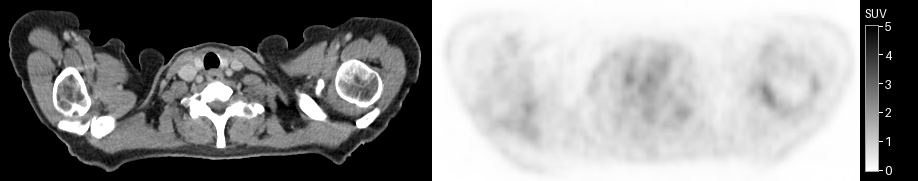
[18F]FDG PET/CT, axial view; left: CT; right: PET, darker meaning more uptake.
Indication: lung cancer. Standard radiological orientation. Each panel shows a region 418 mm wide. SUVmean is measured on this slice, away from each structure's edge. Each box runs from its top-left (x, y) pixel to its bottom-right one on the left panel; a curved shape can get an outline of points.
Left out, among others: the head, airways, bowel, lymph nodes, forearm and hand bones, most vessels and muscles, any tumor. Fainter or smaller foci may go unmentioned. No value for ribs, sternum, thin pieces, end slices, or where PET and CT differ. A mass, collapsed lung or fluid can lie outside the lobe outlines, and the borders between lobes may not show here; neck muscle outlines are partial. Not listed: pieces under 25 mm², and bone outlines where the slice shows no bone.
The slice passes through the lower neck.
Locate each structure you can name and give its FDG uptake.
Outlined structures:
- Left thyroid lobe: (219, 55) to (229, 68)
- Right thyroid lobe: (194, 58) to (203, 70)
- Left deep back muscles (part): (227, 117) to (255, 142); SUVmean 1.0
- Right deep back muscles (part): (181, 119) to (212, 141); SUVmean 1.0
- Left clavicle: (299, 95) to (326, 119); SUVmean 0.6
- Right clavicle: (91, 117) to (115, 136); SUVmean 1.3
- Left humerus: (336, 60) to (381, 107); SUVmean 0.7
- Right humerus: (52, 67) to (90, 118); SUVmean 0.8
- Left scapula: (357, 109) to (377, 127) and (316, 81) to (322, 93)
- Right scapula: (59, 117) to (92, 134)
- Vertebrae (parts of two levels): outline (216, 82) (228, 86) (231, 95) (226, 99) (210, 99) (205, 102) (206, 107) (216, 116) (222, 116) (229, 108) (235, 111) (229, 114) (223, 125) (223, 145) (216, 145) (218, 131) (215, 123) (200, 113) (190, 115) (190, 106) (181, 102) and (232, 102) to (255, 118); SUVmean 1.7
- Left rib: (254, 104) to (263, 111)